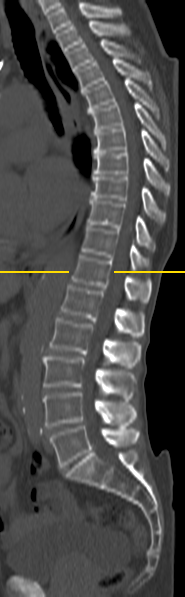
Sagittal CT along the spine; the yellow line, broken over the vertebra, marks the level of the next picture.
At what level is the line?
The line runs through the body of T12.
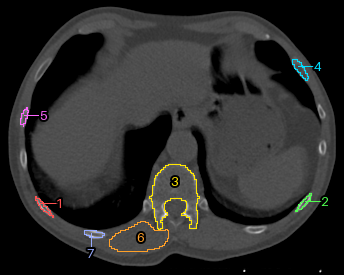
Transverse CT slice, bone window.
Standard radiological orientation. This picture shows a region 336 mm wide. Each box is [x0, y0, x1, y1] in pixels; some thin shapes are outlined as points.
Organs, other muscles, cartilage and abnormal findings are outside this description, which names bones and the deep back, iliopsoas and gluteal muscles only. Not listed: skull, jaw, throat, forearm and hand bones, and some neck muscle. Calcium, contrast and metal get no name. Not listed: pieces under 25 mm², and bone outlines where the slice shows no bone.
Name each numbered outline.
1: right 10th rib
2: left 10th rib
3: T12 vertebra
4: left 7th rib
5: right 8th rib
6: right deep back muscles
7: right 11th rib
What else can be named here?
Left 8th rib: [317, 104, 324, 118]
Left 9th rib: [318, 139, 325, 154]
Left 11th rib: [245, 226, 267, 232]
Left 12th rib: [199, 198, 207, 209]
Right 7th rib: [35, 58, 51, 80]
Right 9th rib: [20, 149, 25, 168]
Right 12th rib: [143, 200, 150, 211]
Left deep back muscles: [181, 219, 247, 248]